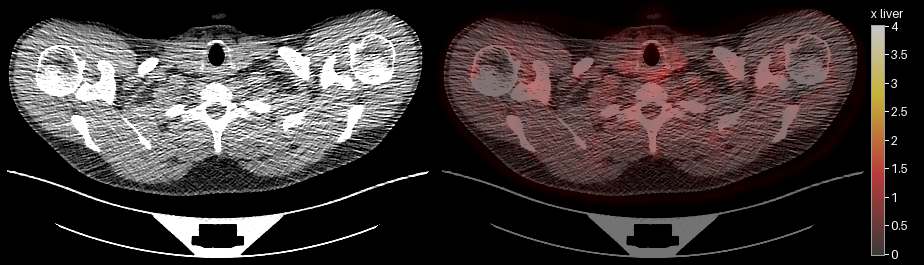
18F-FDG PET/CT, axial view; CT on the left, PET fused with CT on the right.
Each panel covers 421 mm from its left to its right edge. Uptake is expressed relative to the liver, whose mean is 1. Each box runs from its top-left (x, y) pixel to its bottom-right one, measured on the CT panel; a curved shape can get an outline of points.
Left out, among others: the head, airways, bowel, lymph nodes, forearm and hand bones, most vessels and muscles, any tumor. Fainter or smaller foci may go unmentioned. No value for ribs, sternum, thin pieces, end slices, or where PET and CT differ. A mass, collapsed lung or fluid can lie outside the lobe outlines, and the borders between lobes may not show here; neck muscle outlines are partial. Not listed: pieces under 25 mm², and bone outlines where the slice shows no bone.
Lower neck and top of the chest.
The left deep back muscles are at (223, 122) to (252, 155), mean uptake 0.4 times the liver's. The right deep back muscles are at (183, 122) to (212, 154), mean uptake 0.4 times the liver's. Left clavicle, (278, 48) to (310, 79), mean uptake 0.5 times the liver's. The right clavicle is at (138, 57) to (157, 75). Left humerus (348, 33) to (395, 84): mean uptake 0.2 times the liver's. Right humerus, (35, 45) to (85, 96), mean uptake 0.2 times the liver's. Left scapula (319, 54) to (359, 90) and (338, 104) to (364, 141): mean uptake 0.5 times the liver's. Right scapula, (73, 60) to (114, 103) and outline (73, 115) (81, 116) (87, 121) (90, 137) (98, 150) (92, 149) (86, 144) (82, 135) (71, 122) and (140, 136) to (148, 147), mean uptake 0.5 times the liver's. The vertebrae (parts of two levels) are at (200, 82) to (232, 101) and outline (203, 102) (210, 102) (205, 107) (205, 114) (213, 121) (219, 121) (225, 115) (226, 107) (222, 102) (232, 102) (249, 113) (247, 117) (231, 118) (227, 122) (219, 136) (218, 152) (214, 147) (213, 130) (205, 121) (182, 118) (183, 111), mean uptake 0.7 times the liver's. Right rib at (165, 104) to (185, 116). Left rib: (242, 101) to (270, 112).